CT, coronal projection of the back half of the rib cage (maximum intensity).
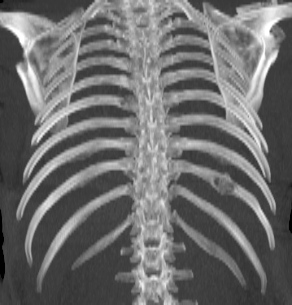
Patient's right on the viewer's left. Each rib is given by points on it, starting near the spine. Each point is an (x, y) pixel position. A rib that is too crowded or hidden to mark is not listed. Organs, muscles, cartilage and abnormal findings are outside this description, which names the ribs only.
Right 1st rib: (109, 5) (89, 8)
Left 1st rib: (168, 2) (189, 15)
Right 2nd rib: (111, 15) (71, 28)
Left 2nd rib: (168, 11)
Right 3rd rib: (113, 30) (92, 30) (72, 39)
Left 3rd rib: (171, 25) (192, 24)
Right 4th rib: (114, 46) (93, 46) (73, 54)
Left 4th rib: (172, 41) (193, 40) (214, 48)
Right 5th rib: (115, 61) (94, 60) (74, 68)
Left 5th rib: (173, 59) (194, 55) (215, 63)
Right 6th rib: (116, 79) (96, 80) (76, 86)
Left 6th rib: (174, 75) (195, 72) (216, 79)
Right 7th rib: (120, 101) (98, 99) (78, 105)
Left 7th rib: (177, 95) (197, 94) (219, 100)
Right 8th rib: (122, 122) (101, 123) (81, 128)
Left 8th rib: (180, 120) (201, 119) (222, 125)
Right 9th rib: (123, 143) (102, 142) (81, 151)
Left 9th rib: (181, 143) (202, 145) (223, 155)
Right 10th rib: (123, 165) (102, 168) (81, 178)
Left 10th rib: (181, 166) (202, 172) (222, 184)
Right 11th rib: (122, 190) (101, 199) (80, 215)
Left 11th rib: (180, 190) (201, 203) (222, 218)
Right 12th rib: (122, 226) (102, 242) (82, 258)
Left 12th rib: (180, 222) (202, 240) (224, 255)